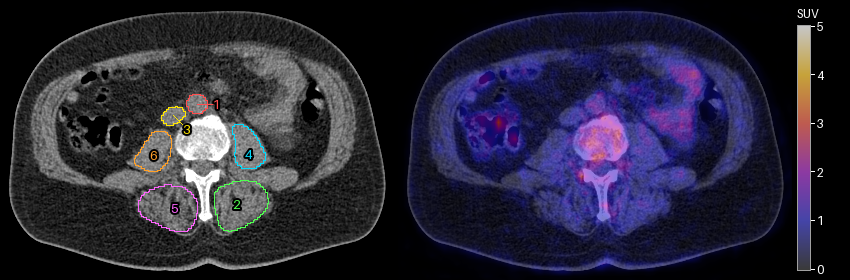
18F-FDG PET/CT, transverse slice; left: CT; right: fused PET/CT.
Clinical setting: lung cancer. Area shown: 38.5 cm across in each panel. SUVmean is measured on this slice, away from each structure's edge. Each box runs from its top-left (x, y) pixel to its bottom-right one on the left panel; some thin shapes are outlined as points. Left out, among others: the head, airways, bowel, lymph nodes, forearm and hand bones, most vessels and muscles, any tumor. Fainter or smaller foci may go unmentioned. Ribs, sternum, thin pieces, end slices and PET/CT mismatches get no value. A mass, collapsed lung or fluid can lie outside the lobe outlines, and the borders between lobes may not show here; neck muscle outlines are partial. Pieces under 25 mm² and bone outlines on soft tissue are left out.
The slice passes through the abdomen.
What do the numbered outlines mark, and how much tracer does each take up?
1: aorta, SUVmean 1.5
2: left deep back muscles, SUVmean 0.9
3: inferior vena cava, SUVmean 0.9
4: left psoas, SUVmean 1.1
5: right deep back muscles, SUVmean 0.8
6: right psoas, SUVmean 0.9
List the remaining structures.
Vertebra: (175, 116) to (229, 161) and outline (185, 171) (192, 171) (201, 177) (218, 171) (218, 179) (211, 183) (208, 191) (211, 218) (204, 221) (199, 216) (202, 210) (201, 197) (195, 182) (185, 181); SUVmean 1.9